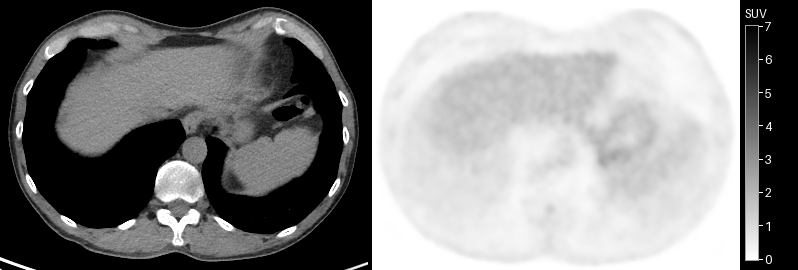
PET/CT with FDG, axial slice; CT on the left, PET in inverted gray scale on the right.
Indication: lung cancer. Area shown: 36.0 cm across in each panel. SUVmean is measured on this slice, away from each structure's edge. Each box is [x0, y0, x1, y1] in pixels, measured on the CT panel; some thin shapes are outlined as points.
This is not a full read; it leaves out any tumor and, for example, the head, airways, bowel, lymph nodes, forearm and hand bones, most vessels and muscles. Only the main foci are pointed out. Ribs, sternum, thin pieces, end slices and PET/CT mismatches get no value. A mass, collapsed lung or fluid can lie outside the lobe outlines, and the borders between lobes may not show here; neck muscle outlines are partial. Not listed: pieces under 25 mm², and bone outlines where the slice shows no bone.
Lower chest and upper abdomen.
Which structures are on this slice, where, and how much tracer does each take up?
Liver, [59, 47, 232, 150], SUVmean 1.6. Left lower lobe, outline 305,80 332,82 340,99 341,152 335,178 320,203 297,223 273,232 250,232 234,226 219,215 205,190 202,170 208,155 207,139 216,137 226,147 220,171 220,186 225,193 266,196 297,179 313,164 324,130 324,117 314,107 312,96 307,93 285,96, SUVmean 0.6. Right lower lobe [22, 47, 184, 227]: SUVmean 0.7. Right middle lobe at [68, 39, 110, 49]. The left upper lobe is at [287, 39, 330, 83], SUVmean 0.2. Spleen [233, 128, 313, 190]: SUVmean 1.4. Stomach: [234, 122, 250, 141]. The aorta is at [182, 137, 207, 163], SUVmean 0.9. Inferior vena cava [141, 104, 166, 118]: SUVmean 1.5. Left deep back muscles, [185, 223, 257, 252], SUVmean 0.4. Right deep back muscles, [107, 222, 171, 247], SUVmean 0.3. Vertebrae (parts of two levels): [156, 161, 193, 181] and [157, 209, 167, 218] and [190, 210, 198, 220] and [161, 215, 194, 244]. Right ribs at [45, 47, 51, 57] and [24, 81, 32, 94] and [16, 122, 22, 138] and [26, 175, 35, 192] and [62, 216, 75, 226] and [119, 220, 134, 228]. The left ribs are at [339, 92, 347, 105] and [343, 128, 348, 143] and [329, 179, 339, 195] and [215, 217, 232, 230] and [278, 227, 295, 236].